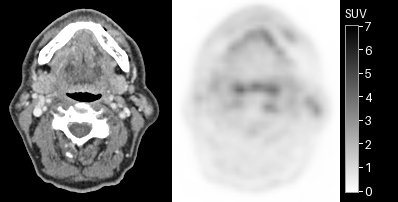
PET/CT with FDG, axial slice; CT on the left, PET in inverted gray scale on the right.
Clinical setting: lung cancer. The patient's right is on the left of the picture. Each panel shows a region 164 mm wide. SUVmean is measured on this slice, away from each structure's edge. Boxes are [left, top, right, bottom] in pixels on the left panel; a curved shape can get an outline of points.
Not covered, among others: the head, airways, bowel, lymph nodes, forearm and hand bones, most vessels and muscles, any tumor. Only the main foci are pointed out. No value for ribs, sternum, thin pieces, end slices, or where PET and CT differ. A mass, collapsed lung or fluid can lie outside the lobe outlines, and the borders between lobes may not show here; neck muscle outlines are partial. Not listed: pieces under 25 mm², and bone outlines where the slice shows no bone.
Level of the upper cervical spine.
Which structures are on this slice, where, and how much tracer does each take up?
Anatomy and uptake:
- Cervical vertebrae (parts of two levels): [77, 104, 87, 108] and [53, 107, 107, 145]; mean SUV 1.1
There is a focus of increased uptake at the level of the upper neck, near the midline, in front of the spine (SUV up to 4.1 here), at [60, 82, 108, 96]. There is a focus of increased uptake at the level of the upper neck, over 4 cm in front of the spine, near the midline (SUV up to 3.3 here), at [76, 30, 102, 45]. A focus of increased uptake lies at the level of the upper neck, left of the midline, next to the spine, at [93, 104, 101, 110]; SUV up to 2.9 here. Uptake next to a vertebra can come from degenerative change or muscle, though infection, inflammation or a tumor can look alike.